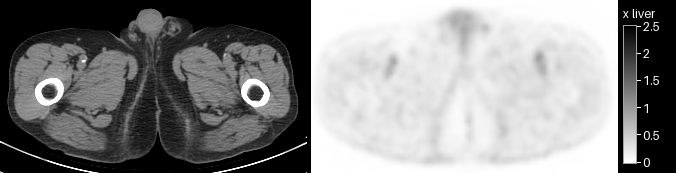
FDG PET/CT, transverse slice; CT on the left, PET in inverted gray scale on the right.
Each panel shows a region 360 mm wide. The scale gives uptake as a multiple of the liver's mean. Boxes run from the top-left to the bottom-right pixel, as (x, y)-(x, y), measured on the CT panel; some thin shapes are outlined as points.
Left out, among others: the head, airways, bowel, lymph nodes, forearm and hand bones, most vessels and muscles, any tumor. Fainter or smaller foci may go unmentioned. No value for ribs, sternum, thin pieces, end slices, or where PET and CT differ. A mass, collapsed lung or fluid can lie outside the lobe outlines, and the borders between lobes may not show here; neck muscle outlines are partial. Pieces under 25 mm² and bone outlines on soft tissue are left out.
Upper thighs.
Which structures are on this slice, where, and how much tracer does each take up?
Left gluteus maximus (206, 116)-(262, 148): mean uptake 0.2 times the liver's. The right gluteus maximus is at (47, 115)-(104, 148), mean uptake 0.2 times the liver's. Left femur (241, 78)-(269, 107): mean uptake 0.2 times the liver's. The right femur is at (35, 78)-(63, 105), mean uptake 0.2 times the liver's.